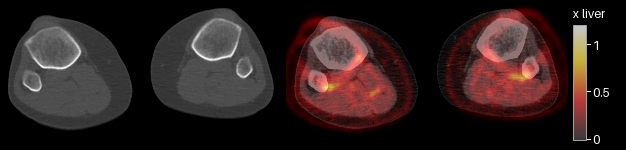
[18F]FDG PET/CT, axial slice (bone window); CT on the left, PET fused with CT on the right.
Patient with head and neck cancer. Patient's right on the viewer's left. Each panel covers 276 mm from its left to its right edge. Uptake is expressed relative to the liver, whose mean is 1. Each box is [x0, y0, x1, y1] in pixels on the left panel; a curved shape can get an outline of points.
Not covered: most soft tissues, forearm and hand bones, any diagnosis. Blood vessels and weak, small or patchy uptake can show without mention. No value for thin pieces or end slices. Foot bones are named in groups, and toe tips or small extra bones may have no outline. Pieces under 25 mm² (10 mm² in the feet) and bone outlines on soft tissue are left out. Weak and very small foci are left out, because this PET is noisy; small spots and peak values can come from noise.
Knee region.
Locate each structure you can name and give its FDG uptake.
| Structure | Location | Uptake |
|---|---|---|
| left fibula | [235, 57, 252, 79] | mean uptake 0.4 times the liver's |
| right fibula | [21, 70, 41, 92] | mean uptake 0.4 times the liver's |
| left tibia | [190, 17, 241, 62] | mean uptake 0.1 times the liver's |
| right tibia | [24, 26, 81, 70] | mean uptake 0.1 times the liver's |